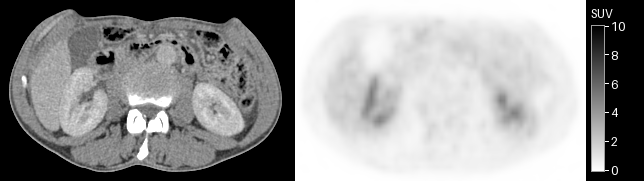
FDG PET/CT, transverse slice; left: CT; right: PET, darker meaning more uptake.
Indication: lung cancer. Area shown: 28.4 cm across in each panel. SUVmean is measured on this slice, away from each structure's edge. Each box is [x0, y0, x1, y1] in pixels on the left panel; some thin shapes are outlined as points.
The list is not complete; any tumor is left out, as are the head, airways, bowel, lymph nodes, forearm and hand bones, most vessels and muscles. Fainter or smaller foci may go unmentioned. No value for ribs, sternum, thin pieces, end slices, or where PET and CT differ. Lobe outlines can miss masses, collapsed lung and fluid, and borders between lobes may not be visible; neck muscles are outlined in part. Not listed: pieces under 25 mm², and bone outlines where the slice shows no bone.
Abdominal level.
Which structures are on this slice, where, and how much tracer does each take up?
Structures:
Gallbladder: [68, 30, 97, 60]; SUVmean about 0.3
Left kidney: [193, 84, 243, 135]; SUVmean about 2.9
Right kidney: [61, 68, 107, 135]; SUVmean about 3.0
Liver: [30, 39, 70, 130]; SUVmean about 1.8
Aorta: [156, 47, 177, 64]; SUVmean about 1.5
Left deep back muscles: [151, 131, 209, 166]; SUVmean about 0.6
Right deep back muscles: [79, 128, 137, 163]; SUVmean about 0.5
Left psoas: [176, 79, 192, 120]; SUVmean about 0.7
Right psoas: [105, 76, 120, 113]; SUVmean about 0.8
Vertebrae (parts of two levels): [130, 96, 170, 106] and [127, 110, 140, 132] and [158, 111, 167, 132] and [135, 116, 144, 130] and [148, 118, 161, 130] and [138, 141, 147, 158]
Right rib: [22, 76, 26, 84]
Increased uptake in or close to the left kidney lies at [203, 95, 210, 107] and [213, 109, 224, 117]; brightest of these: peak SUV 4.9 in this picture. Increased uptake in or close to the right kidney lies at [70, 82, 80, 113] and [80, 115, 89, 123]; highest among them: peak SUV 5.1 in this picture.